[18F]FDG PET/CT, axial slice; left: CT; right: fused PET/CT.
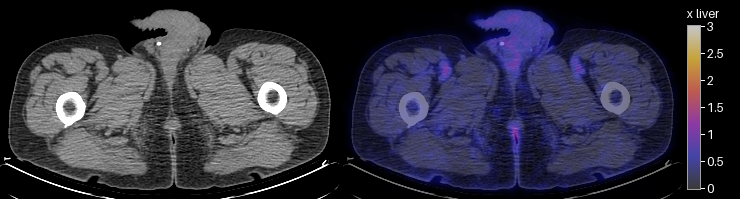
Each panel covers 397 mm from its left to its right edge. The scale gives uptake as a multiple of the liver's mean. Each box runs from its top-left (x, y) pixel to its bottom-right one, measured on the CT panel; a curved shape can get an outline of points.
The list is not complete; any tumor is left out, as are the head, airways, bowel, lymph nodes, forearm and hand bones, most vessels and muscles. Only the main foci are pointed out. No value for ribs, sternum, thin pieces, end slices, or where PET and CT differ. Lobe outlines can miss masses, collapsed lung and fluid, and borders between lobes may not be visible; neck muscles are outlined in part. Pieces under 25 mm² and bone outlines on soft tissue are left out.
Level of the upper thighs, below the pelvic bones.
| Structure | Location | Uptake |
|---|---|---|
| left gluteus maximus | (211, 123) to (290, 170) | about 0.2 x liver |
| right gluteus maximus | (57, 132) to (141, 172) | about 0.2 x liver |
| left femur | (257, 82) to (286, 114) | about 0.2 x liver |
| right femur | (56, 91) to (84, 125) | about 0.4 x liver |